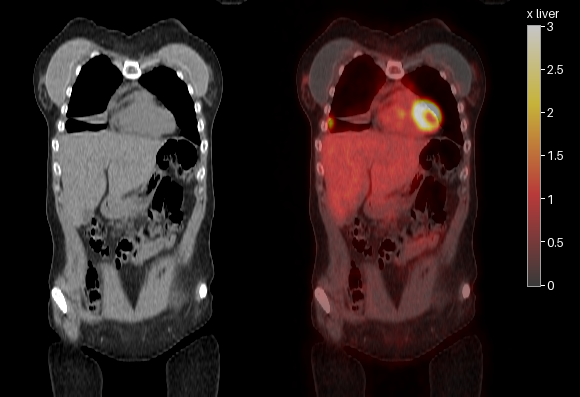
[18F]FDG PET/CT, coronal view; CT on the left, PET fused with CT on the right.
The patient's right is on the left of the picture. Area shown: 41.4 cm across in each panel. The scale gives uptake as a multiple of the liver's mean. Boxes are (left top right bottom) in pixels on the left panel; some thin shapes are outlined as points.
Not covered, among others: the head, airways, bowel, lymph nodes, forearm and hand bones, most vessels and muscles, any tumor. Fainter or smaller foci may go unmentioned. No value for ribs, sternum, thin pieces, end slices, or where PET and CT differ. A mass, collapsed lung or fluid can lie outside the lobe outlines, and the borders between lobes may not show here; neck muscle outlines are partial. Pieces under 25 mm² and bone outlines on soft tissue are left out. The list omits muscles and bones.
The plane lies in the front part of the trunk.
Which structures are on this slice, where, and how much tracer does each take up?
[{"structure": "gallbladder", "location": "(83 209 93 224)", "uptake": "about 0.5 x liver"}, {"structure": "liver", "location": "(59 131 164 227)", "uptake": "here 1.0 times the whole liver's mean"}, {"structure": "lower lobe of the left lung", "location": "(181 122 199 143)"}, {"structure": "lower lobe of the right lung", "location": "(69 119 105 130)"}, {"structure": "middle lobe of the right lung", "location": "(67 94 109 115)", "uptake": "about 0.3 x liver"}, {"structure": "upper lobe of the left lung", "location": "(140 69 195 127)", "uptake": "about 0.3 x liver"}, {"structure": "upper lobe of the right lung", "location": "(72 56 121 96)", "uptake": "about 0.2 x liver"}, {"structure": "stomach with its contents", "location": "outline 156,166 157,169 161,169 162,177 158,181 158,187 148,205 142,209 142,212 137,212 136,215 121,215 120,218 108,218 107,215 104,215 102,206 104,203 104,208 108,209 109,200 120,200 125,206 133,206 138,197 142,196 143,184 149,180", "uptake": "about 0.6 x liver"}, {"structure": "heart muscle", "location": "(153 106 176 133)", "uptake": "peak above the display maximum of 3 x liver"}, {"structure": "right atrium", "location": "(108 103 113 108)"}, {"structure": "left ventricle", "location": "(159 113 172 130)", "uptake": "about 1.9 x liver"}, {"structure": "right ventricle", "location": "(119 91 161 137)", "uptake": "about 1.1 x liver"}]
Focal uptake in the chest, right of the midline, next to the lower lobe of the right lung and a right rib, at (64 119 70 124): up to 2.4 x liver.